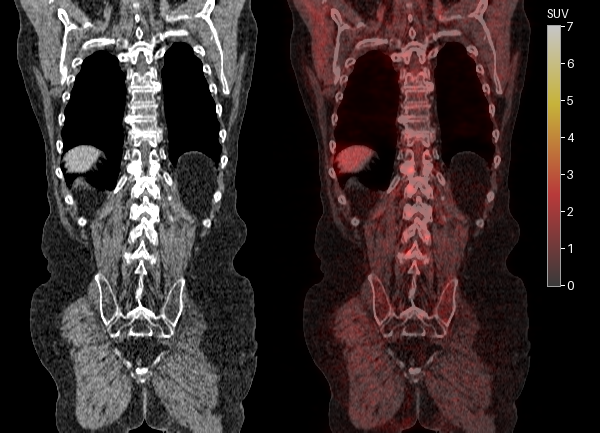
18F-FDG PET/CT, coronal view; CT on the left, PET fused with CT on the right.
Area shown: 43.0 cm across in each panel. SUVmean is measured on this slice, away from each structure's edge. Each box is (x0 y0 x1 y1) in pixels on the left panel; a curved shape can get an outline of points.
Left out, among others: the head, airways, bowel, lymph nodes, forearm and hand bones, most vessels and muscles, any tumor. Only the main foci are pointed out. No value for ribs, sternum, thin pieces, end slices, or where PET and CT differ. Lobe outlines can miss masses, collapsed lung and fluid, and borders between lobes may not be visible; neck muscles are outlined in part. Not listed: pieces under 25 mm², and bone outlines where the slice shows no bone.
The plane lies in the back part of the trunk.
Liver (64 146 98 171): SUVmean 1.8. Left lower lobe, (162 49 220 164), SUVmean 0.2, well below the liver. Right lower lobe, (61 52 125 188) and (65 174 73 183), SUVmean 0.3, well below the liver. The left upper lobe is at (171 43 197 61). Left deep back muscles, (146 201 189 306) and (142 0 161 38), SUVmean 0.7. The right deep back muscles are at (97 210 134 306) and (113 7 134 42), SUVmean 0.7. Left gluteus maximus, (154 304 214 432), SUVmean 0.6. Right gluteus maximus (60 298 130 426): SUVmean 0.8. Right gluteus medius: (87 281 95 299). Left ilium, (162 277 184 325), SUVmean 1.2. Right ilium, (95 272 116 323), SUVmean 1.1. The sacrum and coccyx are at (108 294 172 336) and (136 367 147 381) and (155 356 159 363) and (126 362 128 365), SUVmean 0.6. Left scapula outline 207,0 213,0 209,20 216,32 222,54 222,72 227,84 227,93 223,91 220,78 221,58 217,43 213,36 210,40 212,32 208,22 200,16 195,16 203,8: SUVmean 1.0. The right scapula is at outline 59,7 64,9 68,20 76,26 75,29 70,29 65,36 62,65 65,66 67,76 64,81 61,81 60,56 65,26 58,16 and (83 19 90 27), SUVmean 0.9. Vertebrae (parts of 17 levels) (134 4 138 6) and (135 15 138 21) and (136 28 142 38) and (117 34 161 55) and (143 52 151 63) and (129 54 136 63) and (131 73 154 87) and (131 90 154 104) and (129 105 156 117) and (126 118 158 132) and (134 135 156 147) and (127 150 140 168) and (149 150 159 166) and (127 165 161 194) and (131 186 137 198) and (153 186 159 198) and (134 197 156 216) and (129 204 135 218) and outline 156,206 159,220 155,220 152,223 154,231 151,241 149,241 144,228 141,229 139,235 134,237 136,225 141,222 142,217 145,217 148,221 151,219 154,216 and (127 231 133 243) and (153 232 157 245) and outline 142,240 145,250 149,255 153,255 153,260 151,261 141,254 137,258 129,258 127,263 127,255 133,253 and (124 251 128 258) and (134 261 145 276) and (138 277 142 291): SUVmean 1.0. Right ribs at (82 39 112 48) and (118 52 126 61) and (71 58 81 68) and (127 69 130 78) and (66 77 73 83) and (62 92 69 102) and (58 114 63 125) and (56 141 61 153) and (125 150 129 158) and (56 167 61 177) and (115 176 125 190) and (65 195 71 203) and (78 217 84 224). Left ribs: (161 30 187 38) and (195 47 204 55) and (155 49 163 57) and (203 66 209 74) and (152 69 156 76) and (157 84 159 89) and (209 84 216 95) and (216 105 220 117) and (220 129 225 140) and (159 150 164 158) and (221 156 226 168) and (163 172 170 185) and (215 191 220 201) and (204 219 209 226).